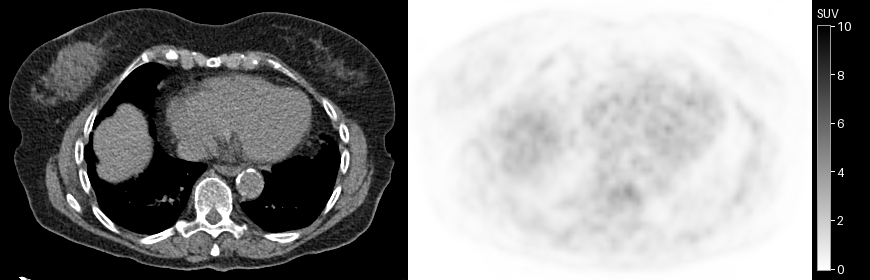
[18F]FDG PET/CT, axial view; left: CT; right: PET, darker meaning more uptake.
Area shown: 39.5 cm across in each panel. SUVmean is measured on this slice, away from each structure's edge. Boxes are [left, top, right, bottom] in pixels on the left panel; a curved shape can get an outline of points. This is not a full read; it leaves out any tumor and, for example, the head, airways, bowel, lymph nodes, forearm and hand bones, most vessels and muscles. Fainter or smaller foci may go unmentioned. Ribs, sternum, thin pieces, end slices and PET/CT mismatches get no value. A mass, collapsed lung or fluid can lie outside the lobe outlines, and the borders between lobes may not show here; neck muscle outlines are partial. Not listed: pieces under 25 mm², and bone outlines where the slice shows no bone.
Lower chest and upper abdomen.
Liver [94, 105, 147, 180]: SUVmean 2.4. Left lower lobe [242, 150, 339, 232]: SUVmean 0.7. Right lower lobe [85, 119, 205, 234]: SUVmean 1.0. Right middle lobe [94, 62, 165, 124]: SUVmean 0.8. Left upper lobe at [320, 135, 338, 151]. Myocardium, outline 276,89 295,89 306,95 312,109 309,128 284,157 253,160 246,157 242,149 267,152 278,149 293,137 305,114 302,99 296,95 279,95 266,101 252,118 241,125 236,140 226,131 226,125 256,96, SUVmean 1.8. Right atrium [166, 95, 222, 154]: SUVmean 1.7. The left ventricle is at [237, 96, 304, 151], SUVmean 2.0. Right ventricle, [196, 75, 279, 128], SUVmean 1.8. Aorta, [236, 170, 264, 198], SUVmean 1.6. The inferior vena cava is at [177, 141, 207, 160]. Left deep back muscles [220, 235, 269, 255]: SUVmean 0.9. Right deep back muscles, [160, 233, 210, 255], SUVmean 1.0. Right scapula: [68, 195, 79, 210]. The sternum is at [205, 58, 219, 66]. The vertebrae (parts of two levels) are at [182, 178, 242, 237] and [211, 244, 218, 255], SUVmean 2.4. Right ribs at [120, 56, 145, 80] and [85, 110, 95, 134] and [76, 142, 82, 164] and [80, 172, 88, 192] and [93, 207, 118, 232] and [141, 221, 185, 243]. The left ribs are at [276, 64, 295, 78] and [323, 101, 336, 118] and [340, 125, 347, 141] and [340, 152, 349, 172] and [325, 187, 339, 212] and [265, 233, 298, 241].